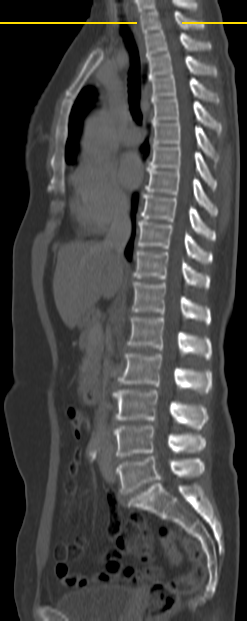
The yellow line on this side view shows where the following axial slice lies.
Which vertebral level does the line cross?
The line runs through the body of T1.
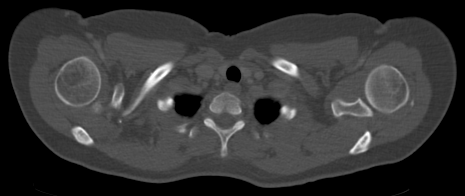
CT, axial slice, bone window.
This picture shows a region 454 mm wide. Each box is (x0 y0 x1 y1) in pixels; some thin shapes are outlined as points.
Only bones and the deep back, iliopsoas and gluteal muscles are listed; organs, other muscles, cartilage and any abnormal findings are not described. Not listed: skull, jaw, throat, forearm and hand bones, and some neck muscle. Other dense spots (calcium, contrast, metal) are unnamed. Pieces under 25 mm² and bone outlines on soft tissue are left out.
T1 vertebra at (209 93 241 113) and outline 205,119 215,123 222,130 227,130 242,120 244,122 241,129 236,130 228,137 225,143 225,155 222,155 222,139 215,130 205,124 203,121. The part of T2 is at (189 126 198 136). The left clavicle is at (270 57 300 78). The right clavicle is at outline 169,61 174,62 173,67 129,113 121,115 135,100 151,73. The left humerus is at (364 64 409 113). Right humerus at (54 56 100 106). The left scapula is at (332 97 374 117) and (349 131 372 153). Right scapula: (88 87 123 113) and (71 126 93 145) and (56 93 82 107). The left deep back muscles are at (229 133 261 156). Right deep back muscles: (189 130 218 152). Right ribs: (159 97 173 110) and (176 124 186 132). Left rib at (280 106 295 119).